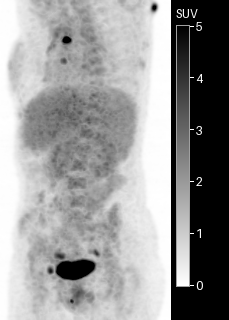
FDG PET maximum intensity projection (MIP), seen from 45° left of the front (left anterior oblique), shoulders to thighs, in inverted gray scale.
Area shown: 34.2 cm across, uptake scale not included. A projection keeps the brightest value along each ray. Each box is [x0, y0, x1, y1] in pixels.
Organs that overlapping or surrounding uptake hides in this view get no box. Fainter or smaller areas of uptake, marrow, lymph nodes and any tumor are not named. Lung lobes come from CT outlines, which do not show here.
| Structure | Location | Uptake |
|---|---|---|
| spleen | [91, 84, 137, 170] | projected value about SUV 2.0 |
| liver | [20, 87, 90, 158] | projected value about SUV 2.4 |
| urinary bladder | [53, 257, 97, 281] | peak above SUV 5, the top of the scale |
A focus of increased uptake lies in the right lung field, in or next to the right upper lobe, at [60, 35, 72, 44]; peak above SUV 5, the top of the scale. A focus of increased uptake lies at the level of the lower neck or upper chest, 15 cm left of the midline, at [151, 4, 157, 12]; peak above SUV 5, the top of the scale.